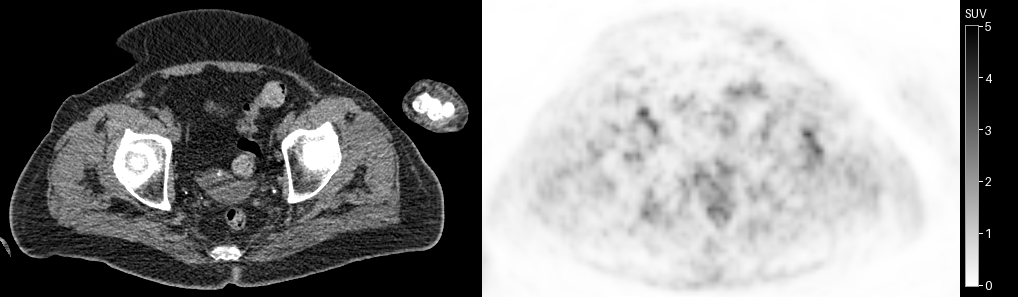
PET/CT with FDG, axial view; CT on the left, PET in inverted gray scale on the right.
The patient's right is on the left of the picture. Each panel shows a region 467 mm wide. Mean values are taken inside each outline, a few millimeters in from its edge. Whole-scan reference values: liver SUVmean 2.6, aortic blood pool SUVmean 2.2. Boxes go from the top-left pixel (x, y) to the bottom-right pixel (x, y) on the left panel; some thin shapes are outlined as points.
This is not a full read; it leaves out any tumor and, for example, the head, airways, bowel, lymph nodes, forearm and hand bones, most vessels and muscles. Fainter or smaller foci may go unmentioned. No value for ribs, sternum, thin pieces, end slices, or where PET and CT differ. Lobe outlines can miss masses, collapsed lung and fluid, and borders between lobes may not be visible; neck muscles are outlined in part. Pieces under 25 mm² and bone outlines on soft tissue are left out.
Pelvic level.
[{"structure": "urinary bladder", "location": "(195, 171) to (253, 196)", "uptake": "peak SUV 2.7 in this picture"}, {"structure": "left external iliac or femoral artery", "location": "(285, 111) to (295, 122)"}, {"structure": "right external iliac or femoral artery", "location": "(158, 110) to (172, 122)"}, {"structure": "left external iliac or femoral vein", "location": "(276, 120) to (289, 136)"}, {"structure": "right external iliac or femoral vein", "location": "(167, 122) to (180, 139)"}, {"structure": "left gluteus maximus", "location": "outline (382, 205) (395, 208) (395, 218) (389, 224) (336, 233) (284, 258) (268, 261) (258, 256) (259, 248) (271, 237) (310, 220)", "uptake": "SUVmean 0.6"}, {"structure": "right gluteus maximus", "location": "outline (59, 204) (87, 213) (150, 220) (189, 240) (200, 258) (197, 263) (185, 263) (133, 239) (73, 229) (59, 218)", "uptake": "SUVmean 0.5"}, {"structure": "left gluteus medius", "location": "(341, 130) to (392, 207)", "uptake": "SUVmean 0.9"}, {"structure": "right gluteus medius", "location": "(50, 145) to (98, 209)", "uptake": "SUVmean 0.8"}, {"structure": "left gluteus minimus", "location": "outline (353, 125) (358, 125) (361, 131) (360, 161) (346, 184) (331, 198) (324, 198) (324, 191) (344, 161) (348, 130)", "uptake": "SUVmean 0.9"}, {"structure": "right gluteus minimus", "location": "(90, 145) to (126, 196)", "uptake": "SUVmean 1.0"}, {"structure": "left iliopsoas", "location": "(293, 99) to (347, 127)", "uptake": "SUVmean 0.8"}, {"structure": "right iliopsoas", "location": "(107, 105) to (164, 133)", "uptake": "SUVmean 0.7"}, {"structure": "left ilium and acetabulum", "location": "(282, 122) to (341, 203)", "uptake": "SUVmean 1.2"}, {"structure": "right ilium and acetabulum", "location": "(114, 130) to (170, 210)", "uptake": "SUVmean 0.8"}, {"structure": "coccyx or lowest sacrum", "location": "(211, 247) to (240, 259)", "uptake": "SUVmean 0.9"}, {"structure": "right femur", "location": "(131, 158) to (141, 169)"}]